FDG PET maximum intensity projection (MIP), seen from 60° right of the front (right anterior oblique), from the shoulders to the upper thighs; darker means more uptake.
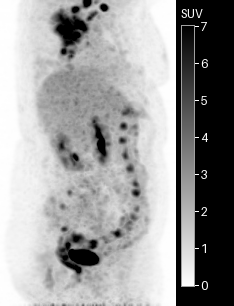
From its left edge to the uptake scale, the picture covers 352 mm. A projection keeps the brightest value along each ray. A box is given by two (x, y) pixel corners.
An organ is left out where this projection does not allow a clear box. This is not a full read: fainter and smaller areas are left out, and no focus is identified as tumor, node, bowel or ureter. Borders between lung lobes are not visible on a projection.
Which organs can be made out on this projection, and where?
Liver, (36, 64)-(136, 149), projected value about SUV 2.7. Left kidney, (84, 107)-(115, 168), peak over SUV 7, where the scale ends. Right kidney (47, 119)-(87, 173): peak over SUV 7, where the scale ends. The urinary bladder is at (59, 235)-(108, 276), peak over SUV 7, where the scale ends.
An area of increased uptake lies at the levels from the lower neck down to the chest, right of the midline, covering (49, 0)-(99, 62); peak over SUV 7, where the scale ends. A focus of increased uptake lies in the lower neck or upper chest, left of the midline, at (98, 2)-(110, 12); peak over SUV 7, where the scale ends.
Further areas of uptake project over the abdomen or pelvis at (55, 232)-(82, 263), (110, 229)-(122, 237), (131, 188)-(141, 197), (125, 164)-(134, 173), (118, 122)-(128, 129) and (118, 137)-(127, 144); brightest of these: peak over SUV 7, where the scale ends.